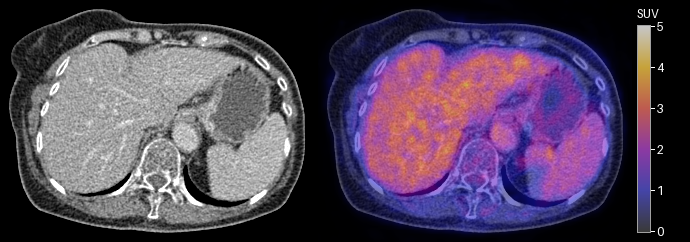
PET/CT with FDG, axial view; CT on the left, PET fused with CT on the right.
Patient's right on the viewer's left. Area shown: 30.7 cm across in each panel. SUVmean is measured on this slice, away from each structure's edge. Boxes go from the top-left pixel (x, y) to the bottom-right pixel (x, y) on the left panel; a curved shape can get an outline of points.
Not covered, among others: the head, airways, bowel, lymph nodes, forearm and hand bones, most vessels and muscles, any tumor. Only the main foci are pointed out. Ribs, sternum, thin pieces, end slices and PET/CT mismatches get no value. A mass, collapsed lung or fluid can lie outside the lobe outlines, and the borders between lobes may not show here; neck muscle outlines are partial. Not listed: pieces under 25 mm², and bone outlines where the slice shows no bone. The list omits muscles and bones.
Lower chest and upper abdomen.
| Structure | Location | Uptake |
|---|---|---|
| liver | (43, 44) to (239, 192) | SUVmean about 2.6 |
| left lower lobe | outline (185, 168) (193, 186) (201, 191) (203, 195) (215, 199) (220, 204) (197, 200) (189, 192) (185, 183) (185, 173) (183, 172) | - |
| spleen | (206, 113) to (285, 200) | SUVmean about 2.0 |
| stomach | (189, 61) to (269, 144) | SUVmean about 1.6 |
| aorta | (173, 124) to (198, 152) | SUVmean about 2.3 |
| inferior vena cava | (142, 111) to (156, 127) | - |